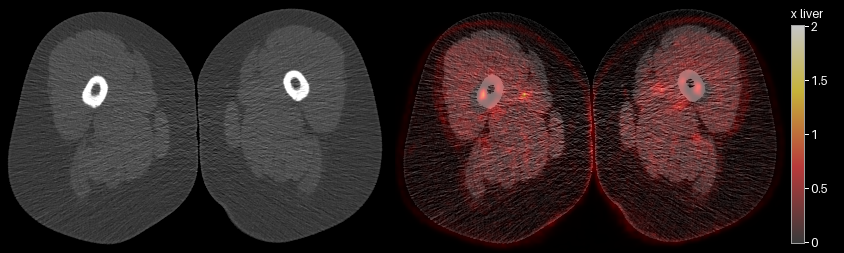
PET/CT with FDG, axial slice (bone window); CT on the left, PET fused with CT on the right.
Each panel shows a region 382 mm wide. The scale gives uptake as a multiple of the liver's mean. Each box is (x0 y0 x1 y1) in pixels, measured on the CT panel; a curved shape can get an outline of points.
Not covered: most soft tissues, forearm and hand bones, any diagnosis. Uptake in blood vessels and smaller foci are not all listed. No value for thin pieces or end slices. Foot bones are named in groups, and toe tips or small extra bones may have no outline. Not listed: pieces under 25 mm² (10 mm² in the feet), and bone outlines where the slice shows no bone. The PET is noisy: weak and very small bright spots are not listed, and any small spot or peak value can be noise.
Thighs.
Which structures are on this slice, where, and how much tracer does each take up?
[{"structure": "left femur", "location": "(282 69 309 101)", "uptake": "mean uptake 0.3 times the liver's"}, {"structure": "right femur", "location": "(81 74 108 108)", "uptake": "mean uptake 0.3 times the liver's"}]